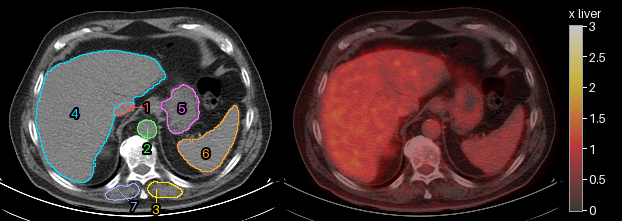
[18F]FDG PET/CT, axial view; left: CT; right: fused PET/CT.
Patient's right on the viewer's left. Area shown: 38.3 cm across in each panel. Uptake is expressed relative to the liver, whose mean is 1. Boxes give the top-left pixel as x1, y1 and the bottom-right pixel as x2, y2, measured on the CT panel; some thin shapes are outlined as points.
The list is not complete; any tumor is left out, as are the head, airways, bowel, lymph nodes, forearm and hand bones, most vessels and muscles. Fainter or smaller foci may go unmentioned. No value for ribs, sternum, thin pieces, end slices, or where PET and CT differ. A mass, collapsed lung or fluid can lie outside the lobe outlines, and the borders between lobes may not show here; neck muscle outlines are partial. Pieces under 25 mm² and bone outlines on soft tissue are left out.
Abdominal level.
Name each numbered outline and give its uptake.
1: inferior vena cava
2: aorta, mean uptake 0.7 times the liver's
3: left deep back muscles, mean uptake 0.2 times the liver's
4: liver, mean uptake on this slice 1.0 times the whole liver's mean
5: stomach, mean uptake 0.6 times the liver's
6: spleen, mean uptake 0.7 times the liver's
7: right deep back muscles, mean uptake 0.4 times the liver's
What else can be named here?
Right adrenal gland: x1=110 y1=125 x2=113 y2=136
Right lower lobe: x1=96 y1=173 x2=114 y2=186
Vertebrae (parts of two levels): x1=121 y1=136 x2=160 y2=183 and x1=141 y1=191 x2=146 y2=198; mean uptake 0.6 times the liver's
Right ribs: x1=34 y1=73 x2=42 y2=94 and x1=29 y1=121 x2=36 y2=143 and x1=49 y1=173 x2=78 y2=190 and x1=105 y1=177 x2=117 y2=188
Left ribs: x1=242 y1=69 x2=249 y2=85 and x1=246 y1=109 x2=252 y2=127 and x1=220 y1=155 x2=239 y2=177 and x1=168 y1=172 x2=191 y2=187